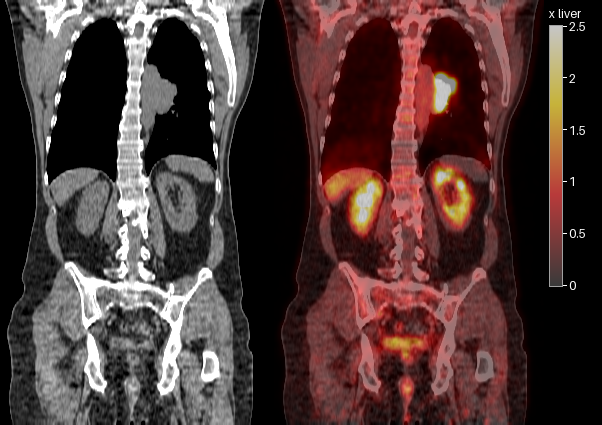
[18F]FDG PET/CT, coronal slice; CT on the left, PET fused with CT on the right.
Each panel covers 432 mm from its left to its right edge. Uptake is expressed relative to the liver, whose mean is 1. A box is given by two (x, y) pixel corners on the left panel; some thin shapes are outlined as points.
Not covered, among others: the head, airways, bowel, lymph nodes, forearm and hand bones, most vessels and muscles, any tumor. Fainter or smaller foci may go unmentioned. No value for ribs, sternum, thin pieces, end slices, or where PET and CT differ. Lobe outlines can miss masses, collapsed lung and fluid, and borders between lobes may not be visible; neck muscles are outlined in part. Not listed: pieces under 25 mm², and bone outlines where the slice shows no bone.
The plane lies in the back part of the trunk.
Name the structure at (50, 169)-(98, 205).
Liver, here 1.2 times the whole liver's mean.
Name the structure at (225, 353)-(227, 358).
Left gluteus maximus.
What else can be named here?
Sacrum: (92, 281)-(169, 315); about 0.6 x liver
Left femur: (201, 350)-(219, 383); about 0.1 x liver
Left iliopsoas muscle: (175, 281)-(191, 293)
Left clavicle: (186, 0)-(193, 5)
Left iliac bone and ischium: outline (201, 269) (209, 269) (211, 277) (207, 277) (203, 283) (199, 284) (197, 290) (191, 294) (183, 306) (179, 331) (180, 349) (175, 359) (178, 374) (172, 390) (161, 396) (157, 384) (160, 383) (162, 377) (163, 356) (172, 333) (170, 322) (167, 318) (164, 318) (165, 312) (168, 308) (170, 297) (183, 297) (184, 294) (192, 290) (192, 287) (197, 283); about 0.5 x liver
Left paraspinal muscles: (145, 0)-(158, 11)
Lower lobe of the left lung: (146, 28)-(215, 174); about 0.2 x liver
Left psoas muscle: (149, 191)-(164, 255); about 0.4 x liver
Right psoas muscle: (103, 191)-(117, 233); about 0.6 x liver
Right gluteus medius: (40, 269)-(77, 327); about 0.4 x liver
Right humerus: (37, 0)-(61, 11); about 0.3 x liver
Aorta: (140, 62)-(158, 130); about 0.9 x liver
Left scapula: outline (194, 0) (210, 0) (214, 9) (218, 9) (219, 12) (225, 12) (229, 43) (235, 66) (235, 96) (232, 105) (229, 105) (228, 102) (228, 69) (216, 31) (210, 21) (206, 21) (205, 18) (196, 18) (191, 5); about 0.5 x liver
Right paraspinal muscles: (117, 0)-(134, 18); about 0.5 x liver
Upper lobe of the left lung: (147, 19)-(185, 71) and (203, 59)-(205, 71); about 0.3 x liver
Right pelvic bone: (84, 331)-(106, 393); about 0.4 x liver
Upper lobe of the right lung: (67, 19)-(125, 74); about 0.3 x liver
Right scapula: (45, 0)-(82, 36); about 0.5 x liver
Right iliac bone: outline (65, 262) (73, 262) (73, 265) (83, 278) (93, 278) (91, 293) (98, 312) (98, 318) (91, 321) (88, 327) (83, 324) (81, 300) (77, 284) (70, 272) (64, 268); about 0.8 x liver
Spleen: (165, 156)-(214, 180)
Right ribs: (83, 19)-(92, 24) and (118, 25)-(123, 30) and (72, 31)-(78, 40) and (124, 37)-(128, 46) and (64, 50)-(70, 61) and (59, 72)-(65, 83) and (55, 94)-(59, 105) and (51, 116)-(55, 127) and (46, 137)-(49, 152) and (45, 172)-(47, 183) and (51, 206)-(55, 215)
Left iliac bone: (171, 287)-(172, 293)
Left ribs: (166, 9)-(182, 15) and (152, 25)-(156, 30) and (191, 25)-(199, 33) and (148, 41)-(150, 46) and (200, 44)-(206, 49) and (206, 59)-(210, 71) and (208, 81)-(213, 93) and (209, 103)-(213, 115) and (211, 122)-(214, 133) and (214, 144)-(217, 158) and (216, 178)-(219, 190) and (210, 216)-(213, 224)
Left humerus: (211, 0)-(235, 11); about 0.2 x liver
Vertebrae (parts of 18 levels): (138, 0)-(141, 2) and (135, 3)-(146, 15) and (117, 6)-(122, 15) and (128, 9)-(162, 24) and (125, 22)-(150, 43) and (127, 41)-(145, 55) and (128, 56)-(144, 68) and (127, 69)-(142, 83) and (127, 84)-(139, 96) and (123, 97)-(139, 111) and (119, 112)-(139, 127) and (117, 128)-(141, 146) and (117, 147)-(141, 165) and (117, 166)-(145, 180) and (116, 181)-(147, 205) and (121, 203)-(148, 221) and (132, 222)-(147, 236) and (118, 225)-(126, 236) and (116, 241)-(127, 258) and (140, 247)-(149, 258) and (104, 262)-(126, 277) and (139, 262)-(154, 280) and (130, 278)-(137, 283); about 0.7 x liver
Left kidney: (157, 172)-(197, 233); about 1.5 x liver
Lower lobe of the right lung: (47, 66)-(126, 180); about 0.3 x liver
Left gluteus medius: (190, 278)-(229, 349); about 0.3 x liver
Right gluteus maximus: (40, 366)-(74, 424) and (34, 316)-(57, 358); about 0.3 x liver
Right kidney: (76, 181)-(108, 233); about 2.3 x liver
Increased uptake in or close to the left kidney lies at (162, 172)-(175, 183), (174, 209)-(180, 215) and (184, 181)-(190, 190); highest among them: peak above the display maximum of 2.5 x liver. Increased uptake in or close to the right kidney lies at (82, 181)-(101, 221); peak above the display maximum of 2.5 x liver.
An area of increased uptake lies in the left lung field, in or next to the lower lobe of the left lung, covering (160, 72)-(182, 111); peak above the display maximum of 2.5 x liver.